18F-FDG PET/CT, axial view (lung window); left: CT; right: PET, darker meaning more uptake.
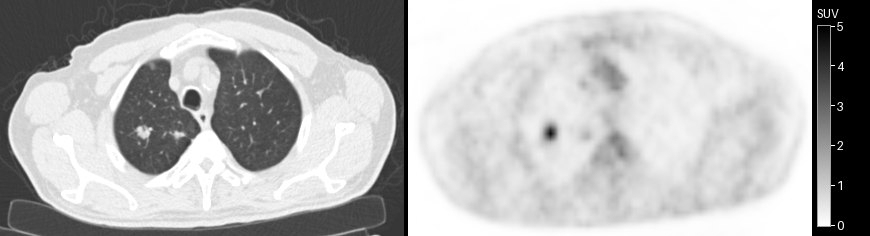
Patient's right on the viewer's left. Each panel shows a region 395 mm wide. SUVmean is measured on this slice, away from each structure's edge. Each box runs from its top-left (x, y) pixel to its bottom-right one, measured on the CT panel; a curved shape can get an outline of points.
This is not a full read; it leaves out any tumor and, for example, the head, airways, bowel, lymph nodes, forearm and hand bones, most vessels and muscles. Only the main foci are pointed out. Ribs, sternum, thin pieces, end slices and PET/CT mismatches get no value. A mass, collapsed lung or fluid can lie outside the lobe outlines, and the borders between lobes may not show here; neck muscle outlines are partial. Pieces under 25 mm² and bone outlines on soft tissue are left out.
The slice passes through the chest.
Anatomy and uptake:
Left upper lobe: (208, 48) to (301, 170); SUVmean 0.4
Right upper lobe: (113, 59) to (200, 175); SUVmean 0.5
Left deep back muscles: (213, 180) to (241, 204); SUVmean 0.7
Right deep back muscles: (172, 180) to (201, 204); SUVmean 0.9
Left scapula: outline (339, 123) (354, 126) (340, 138) (325, 171) (329, 178) (344, 181) (344, 184) (329, 191) (320, 177) (311, 175) (293, 181) (276, 197) (283, 182) (315, 169) (330, 154) (335, 144) (335, 127); SUVmean 0.9
Right scapula: outline (57, 134) (72, 139) (73, 153) (80, 166) (127, 192) (134, 207) (122, 192) (99, 181) (86, 184) (80, 201) (65, 198) (62, 192) (75, 189) (79, 185) (79, 176) (68, 153) (55, 143) (53, 138); SUVmean 0.9
Sternum: (172, 28) to (230, 51)
Vertebrae (parts of two levels): (188, 131) to (223, 158) and outline (190, 157) (200, 157) (197, 164) (201, 172) (195, 170) (186, 181) (175, 187) (173, 182) (179, 173) (190, 164) (192, 161) and (212, 159) to (223, 172) and (198, 171) to (218, 209) and (222, 171) to (238, 184); SUVmean 1.9
Right ribs: (110, 65) to (137, 110) and (107, 145) to (124, 170) and outline (186, 155) (187, 162) (169, 184) (148, 185) (156, 177) (170, 171)
Left ribs: (264, 51) to (292, 81) and (298, 117) to (309, 150) and (243, 174) to (248, 181)
There is a focus of increased uptake in the right lung field, in or next to the right upper lobe (peak SUV 4.8 in this picture), at (138, 127) to (146, 138).